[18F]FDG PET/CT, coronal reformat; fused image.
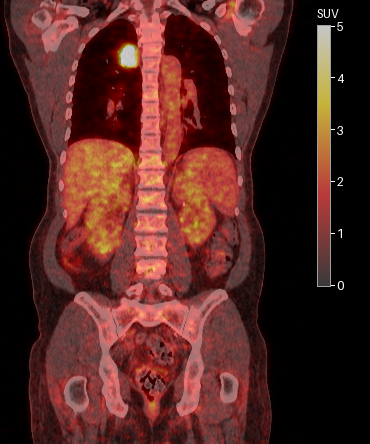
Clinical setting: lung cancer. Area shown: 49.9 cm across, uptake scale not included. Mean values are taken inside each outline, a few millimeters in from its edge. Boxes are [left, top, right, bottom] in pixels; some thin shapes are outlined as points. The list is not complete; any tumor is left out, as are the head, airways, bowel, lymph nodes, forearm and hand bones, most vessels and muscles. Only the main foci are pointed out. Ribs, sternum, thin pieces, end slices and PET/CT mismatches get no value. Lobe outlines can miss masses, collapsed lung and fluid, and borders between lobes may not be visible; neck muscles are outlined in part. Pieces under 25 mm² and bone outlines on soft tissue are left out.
The plane lies in the back part of the trunk.
| Structure | Location | Uptake |
|---|---|---|
| left kidney | [172, 178, 215, 244] | SUVmean 2.4 |
| right kidney | [84, 184, 130, 259] | SUVmean 2.5 |
| liver | [63, 139, 132, 228] | SUVmean 2.5 |
| left lower lobe | [178, 90, 234, 154] and [182, 88, 185, 93] | SUVmean 0.7 |
| right lower lobe | [68, 73, 140, 156] | SUVmean 0.7 |
| left upper lobe | [165, 15, 229, 111] | SUVmean 0.6 |
| right upper lobe | [75, 21, 139, 85] | SUVmean 0.6 |
| spleen | [183, 148, 235, 214] | SUVmean 2.0 |
| aorta | [161, 56, 181, 162] | SUVmean 2.0 |
| pulmonary artery | [188, 82, 195, 96] | - |
| left gluteus maximus | [224, 422, 235, 443] | - |
| right gluteus maximus | [49, 356, 56, 370] and [73, 433, 81, 443] | - |
| left gluteus medius | [208, 300, 246, 372] | SUVmean 0.7 |
| right gluteus medius | [51, 302, 92, 381] | SUVmean 0.7 |
| left gluteus minimus | [207, 358, 215, 366] | - |
| right gluteus minimus | [94, 339, 97, 347] | - |
| left psoas | [167, 206, 189, 288] | SUVmean 1.1 |
| left iliacus | [191, 294, 203, 302] | - |
| right psoas | [112, 212, 134, 288] | SUVmean 0.9 |
| right iliacus | [94, 294, 106, 302] | - |
| left ilium and ischium | outline 216,289 224,290 227,297 213,305 201,326 199,359 203,368 199,375 198,400 192,411 185,415 180,415 176,405 183,396 185,365 192,349 190,341 182,336 183,328 185,327 190,305 194,307 199,305 | SUVmean 1.2 |
| right ilium and ischium | outline 77,292 86,292 99,305 109,307 109,314 114,322 117,338 107,348 107,355 116,367 119,396 121,402 126,405 126,413 123,417 115,415 108,409 106,399 101,391 103,380 99,374 99,365 103,352 99,330 92,315 79,302 74,301 | SUVmean 1.2 |
| sacrum | [112, 298, 187, 336] | SUVmean 1.6 |
| left clavicle | [202, 0, 213, 8] | - |
| right clavicle | [56, 4, 87, 16] | SUVmean 0.8 |
| left femur | [220, 373, 237, 404] | SUVmean 0.6 |
| right femur | [64, 377, 87, 413] | SUVmean 0.6 |
| left humerus | [234, 0, 263, 23] | SUVmean 0.7 |
| right humerus | [32, 7, 51, 31] | SUVmean 0.8 |
| left scapula | [232, 13, 251, 35] and [215, 4, 224, 16] | SUVmean 1.3 |
| right scapula | [41, 15, 77, 51] and [40, 0, 54, 8] | SUVmean 1.1 |
| vertebrae (parts of 17 levels) | [126, 0, 140, 8] and [154, 0, 167, 6] and [140, 13, 159, 27] and [140, 28, 161, 42] and [141, 43, 160, 57] and [141, 58, 159, 70] and [141, 73, 157, 85] and [141, 86, 157, 100] and [141, 103, 158, 115] and [141, 118, 159, 132] and [140, 135, 160, 149] and [139, 152, 163, 168] and [138, 170, 164, 186] and [136, 191, 166, 209] and [134, 214, 167, 231] and [135, 236, 166, 256] and [136, 259, 164, 276] and [126, 283, 142, 295] and [159, 285, 171, 295] | SUVmean 2.0 |
| right ribs | outline 119,4 123,4 126,8 124,8 121,12 119,12 118,14 116,14 108,20 110,13 112,13 and [129, 15, 135, 20] and [89, 28, 97, 36] and [136, 28, 139, 35] and [79, 45, 84, 51] and [72, 60, 76, 70] and [69, 77, 74, 85] and [66, 92, 71, 102] and [65, 109, 70, 119] and [65, 127, 69, 140] and [60, 150, 64, 164] and [59, 180, 62, 190] and [63, 210, 65, 216] | - |
| left ribs | [168, 0, 189, 14] and [161, 11, 168, 16] and [200, 22, 209, 31] and [161, 26, 163, 31] and [214, 36, 219, 44] and [221, 49, 226, 59] and [225, 67, 229, 76] and [228, 86, 232, 95] and [230, 103, 234, 113] and [232, 124, 235, 136] and [235, 146, 239, 158] and [238, 174, 241, 184] and [235, 208, 238, 214] | - |
There is a focus of increased uptake in the right lung field, in or next to the right upper lobe (peak above SUV 5, the top of the scale), at [118, 43, 135, 66].